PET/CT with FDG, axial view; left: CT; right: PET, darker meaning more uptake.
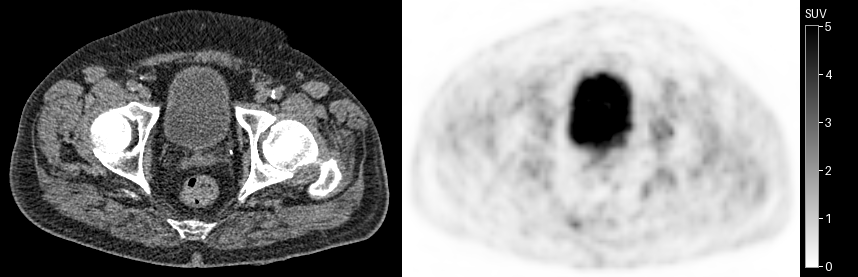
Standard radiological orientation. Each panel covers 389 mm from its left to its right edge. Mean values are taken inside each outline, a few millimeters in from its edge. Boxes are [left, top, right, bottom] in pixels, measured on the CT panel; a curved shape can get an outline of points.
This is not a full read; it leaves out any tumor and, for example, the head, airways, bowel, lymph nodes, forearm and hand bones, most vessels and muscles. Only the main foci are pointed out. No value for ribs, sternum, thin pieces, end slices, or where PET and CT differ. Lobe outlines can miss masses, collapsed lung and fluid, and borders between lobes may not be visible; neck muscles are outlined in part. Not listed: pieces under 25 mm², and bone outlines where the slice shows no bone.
Pelvis.
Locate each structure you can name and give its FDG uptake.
Outlined structures:
Urinary bladder: [164, 67, 230, 147]; peak above SUV 5, the top of the scale
Left femoral artery: [271, 88, 282, 99]
Right external iliac or femoral artery: [126, 80, 139, 90]
Left femoral vein: [254, 89, 270, 102]
Right external iliac or femoral vein: [137, 86, 150, 99]
Left gluteus maximus: [212, 191, 358, 248]; SUVmean 0.7
Right gluteus maximus: [43, 178, 168, 245]; SUVmean 0.5
Right gluteus medius: [37, 103, 71, 173]; SUVmean 0.9
Right gluteus minimus: [65, 125, 94, 162]; SUVmean 1.0
Left iliopsoas: [280, 94, 315, 125]; SUVmean 1.0
Right iliopsoas: [92, 77, 128, 104]; SUVmean 0.9
Left hip bone around the acetabulum: outline 235,106 273,115 273,122 259,134 256,148 263,161 288,169 291,174 282,181 257,188 242,201 239,194 251,171 251,143 248,132 235,116; SUVmean 1.5
Right hip bone around the acetabulum: [95, 101, 159, 191]; SUVmean 1.3
Coccyx or lowest sacrum: [168, 218, 214, 236]; SUVmean 1.0
Left femur: [263, 119, 341, 196]; SUVmean 0.9
Right femur: [89, 110, 131, 152]; SUVmean 0.6